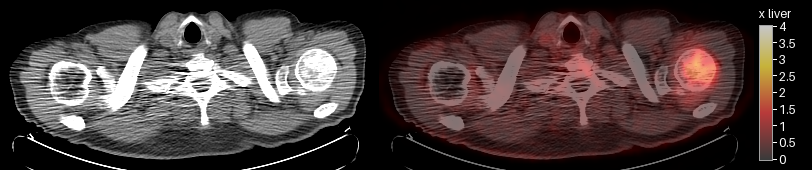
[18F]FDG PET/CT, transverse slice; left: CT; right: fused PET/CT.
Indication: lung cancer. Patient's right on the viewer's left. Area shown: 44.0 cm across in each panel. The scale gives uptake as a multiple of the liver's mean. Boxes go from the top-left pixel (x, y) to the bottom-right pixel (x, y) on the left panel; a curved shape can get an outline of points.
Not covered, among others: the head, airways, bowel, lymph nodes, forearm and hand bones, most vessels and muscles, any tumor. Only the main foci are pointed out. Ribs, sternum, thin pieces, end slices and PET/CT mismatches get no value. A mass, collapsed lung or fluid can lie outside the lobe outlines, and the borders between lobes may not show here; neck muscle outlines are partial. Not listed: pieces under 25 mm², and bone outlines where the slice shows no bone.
The slice passes through the thoracic inlet.
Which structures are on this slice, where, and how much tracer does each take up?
Left deep back muscles (208, 96) to (230, 121): mean uptake 0.4 times the liver's. Right deep back muscles (172, 99) to (196, 120): mean uptake 0.4 times the liver's. Left clavicle, outline (246, 45) (250, 45) (261, 60) (271, 84) (282, 97) (280, 102) (271, 101) (263, 92) (246, 55), mean uptake 0.2 times the liver's. The right clavicle is at outline (139, 48) (143, 49) (144, 55) (128, 99) (114, 111) (96, 106) (94, 100) (114, 90) (131, 56), mean uptake 0.3 times the liver's. The left humerus is at (295, 49) to (336, 94), mean uptake 1.4 times the liver's outside the focus. Right humerus, (49, 61) to (91, 105), mean uptake 0.2 times the liver's. Left scapula, (276, 68) to (308, 96) and (315, 102) to (337, 116), mean uptake 0.3 times the liver's. Right scapula (60, 114) to (83, 129) and (98, 68) to (115, 93) and (86, 95) to (96, 102): mean uptake 0.2 times the liver's. The vertebrae (parts of two levels) are at (184, 54) to (213, 76) and outline (209, 72) (214, 72) (222, 81) (234, 84) (235, 89) (221, 89) (208, 99) (205, 105) (207, 123) (202, 124) (201, 108) (192, 96) (182, 92) (169, 93) (167, 90) (176, 82) (183, 82) (187, 73) (190, 73) (194, 75) (191, 87) (198, 93) (206, 92) (212, 84) (204, 76), mean uptake 0.8 times the liver's. The right rib is at (147, 73) to (182, 91). The left rib is at (216, 68) to (253, 86).
Focal uptake in the left humerus, at (315, 61) to (320, 67): peak uptake 2.2 times the liver's mean. There is a focus of increased uptake in the left arm or shoulder (peak uptake 1.6 times the liver's mean), at (333, 63) to (337, 82).